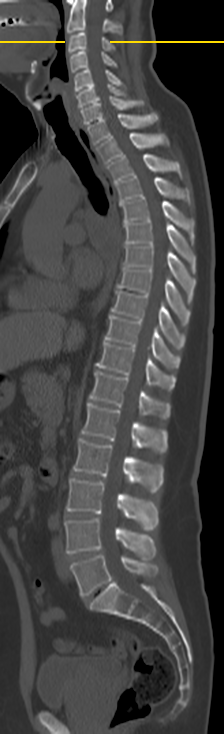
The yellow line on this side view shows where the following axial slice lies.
The line crosses the C3 vertebral body.
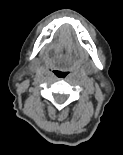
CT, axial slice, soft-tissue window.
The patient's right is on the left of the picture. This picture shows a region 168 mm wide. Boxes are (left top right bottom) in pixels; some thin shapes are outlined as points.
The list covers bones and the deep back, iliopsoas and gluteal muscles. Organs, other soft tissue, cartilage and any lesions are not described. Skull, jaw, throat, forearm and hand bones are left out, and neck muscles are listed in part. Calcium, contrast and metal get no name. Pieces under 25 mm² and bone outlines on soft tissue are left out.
| Structure | Location |
|---|---|
| C3 vertebra | (40 81 81 109) |